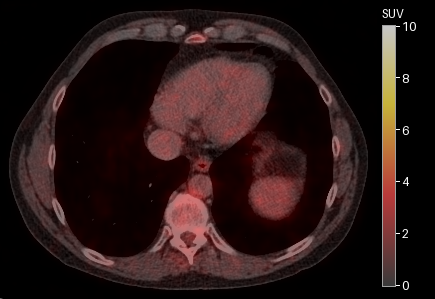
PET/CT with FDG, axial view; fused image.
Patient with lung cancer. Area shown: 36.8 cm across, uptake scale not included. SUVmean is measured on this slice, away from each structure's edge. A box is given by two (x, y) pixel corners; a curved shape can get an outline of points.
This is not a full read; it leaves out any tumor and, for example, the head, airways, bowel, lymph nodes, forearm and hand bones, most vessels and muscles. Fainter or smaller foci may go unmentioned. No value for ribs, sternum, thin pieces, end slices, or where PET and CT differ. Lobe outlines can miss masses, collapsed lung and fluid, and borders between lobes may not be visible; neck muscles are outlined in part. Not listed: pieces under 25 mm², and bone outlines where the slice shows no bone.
Lower chest and upper abdomen.
| Structure | Location | Uptake |
|---|---|---|
| left lower lobe | (210, 95)-(331, 254) | SUVmean 0.4 |
| right lower lobe | (55, 98)-(188, 255) | SUVmean 0.4 |
| right middle lobe | (59, 41)-(175, 110) | SUVmean 0.2 |
| left upper lobe | (269, 62)-(318, 110) and (222, 44)-(246, 49) and (258, 47)-(269, 53) | SUVmean 0.2 |
| spleen | (253, 178)-(292, 214) | - |
| myocardium | outline (247, 62) (261, 62) (271, 70) (274, 78) (271, 100) (260, 120) (241, 140) (231, 144) (215, 143) (202, 130) (202, 111) (222, 82) | SUVmean 1.3 |
| right atrium | (152, 95)-(189, 134) | SUVmean 1.4 |
| left ventricle | (218, 68)-(268, 129) | SUVmean 1.4 |
| right ventricle | (165, 56)-(246, 117) | SUVmean 1.4 |
| aorta | (189, 175)-(212, 197) | SUVmean 1.7 |
| inferior vena cava | (147, 130)-(181, 160) | SUVmean 1.6 |
| left deep back muscles | (195, 252)-(252, 275) | SUVmean 1.0 |
| right deep back muscles | (129, 252)-(186, 275) | SUVmean 1.1 |
| sternum | (187, 34)-(203, 41) | - |
| vertebrae (parts of two levels) | (167, 195)-(208, 244) and (175, 244)-(201, 263) | - |
| right ribs | (53, 87)-(64, 110) and (48, 145)-(55, 169) and (53, 199)-(64, 224) and (151, 227)-(170, 251) and (84, 248)-(112, 264) | - |
| left ribs | (319, 87)-(331, 104) and (332, 136)-(338, 157) and (326, 185)-(335, 206) and (207, 224)-(235, 254) and (273, 238)-(311, 261) | - |